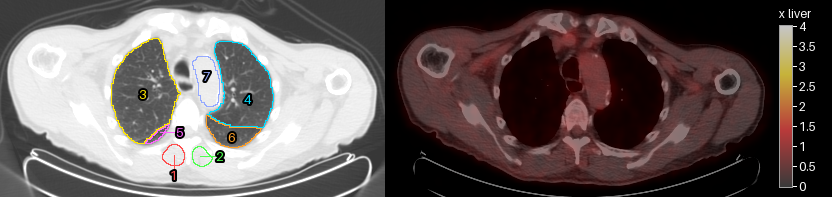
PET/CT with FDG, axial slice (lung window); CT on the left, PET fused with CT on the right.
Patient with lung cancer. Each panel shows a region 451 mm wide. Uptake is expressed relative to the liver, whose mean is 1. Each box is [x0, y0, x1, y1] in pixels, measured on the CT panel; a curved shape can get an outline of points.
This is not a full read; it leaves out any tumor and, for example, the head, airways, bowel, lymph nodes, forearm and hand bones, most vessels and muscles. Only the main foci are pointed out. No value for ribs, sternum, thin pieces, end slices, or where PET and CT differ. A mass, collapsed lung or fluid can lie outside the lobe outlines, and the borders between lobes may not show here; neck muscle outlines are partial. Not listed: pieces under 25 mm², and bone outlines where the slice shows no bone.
Thoracic level.
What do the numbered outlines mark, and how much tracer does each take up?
1: right deep back muscles, mean uptake 0.4 times the liver's
2: left deep back muscles, mean uptake 0.4 times the liver's
3: right upper lobe, mean uptake 0.2 times the liver's
4: left upper lobe, mean uptake 0.2 times the liver's
5: right lower lobe
6: left lower lobe, mean uptake 0.2 times the liver's
7: aorta, mean uptake 0.7 times the liver's
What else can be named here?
Left clavicle: [206, 18, 227, 36]; mean uptake 0.2 times the liver's
Right clavicle: [150, 13, 176, 32]; mean uptake 0.3 times the liver's
Left humerus: [326, 69, 350, 94]; mean uptake 0.1 times the liver's
Right humerus: [28, 43, 64, 78]; mean uptake 0.2 times the liver's
Left scapula: outline 291,124 298,128 291,141 274,145 250,166 239,166 257,156
Right scapula: outline 72,104 83,104 87,108 112,146 130,160 130,163 117,157 97,129 78,120
Sternum: [177, 16, 189, 26] and [197, 18, 206, 26]
Vertebrae (parts of three levels): [177, 100, 196, 112] and [177, 111, 197, 129] and [174, 138, 199, 163] and [205, 149, 210, 154]
Right ribs: [133, 32, 149, 46] and [113, 55, 121, 65] and [105, 86, 110, 98] and [172, 116, 175, 126] and [108, 117, 116, 128] and [115, 136, 126, 145] and [143, 147, 157, 153]
Left ribs: [232, 31, 247, 43] and [259, 56, 267, 64] and [273, 81, 278, 91] and [270, 108, 278, 120] and [200, 116, 202, 125] and [257, 131, 269, 142] and [209, 144, 247, 156]